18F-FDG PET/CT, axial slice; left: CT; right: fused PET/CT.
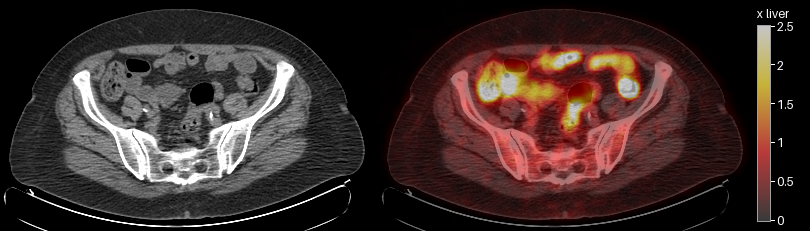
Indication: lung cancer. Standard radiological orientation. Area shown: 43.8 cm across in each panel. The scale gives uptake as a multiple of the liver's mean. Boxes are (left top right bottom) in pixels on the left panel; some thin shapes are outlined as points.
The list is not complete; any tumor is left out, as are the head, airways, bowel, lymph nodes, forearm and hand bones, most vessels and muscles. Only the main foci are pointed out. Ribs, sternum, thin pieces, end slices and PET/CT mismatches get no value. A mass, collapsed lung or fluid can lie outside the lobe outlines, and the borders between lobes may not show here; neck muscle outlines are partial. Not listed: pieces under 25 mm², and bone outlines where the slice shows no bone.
Pelvis.
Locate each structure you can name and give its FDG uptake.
Anatomy and uptake:
- Left iliac artery: (217 94 223 100)
- Right iliac artery: (143 105 148 111)
- Left iliac vein: (212 106 220 114)
- Right iliac vein: (147 110 154 117)
- Left deep back muscles: (197 181 213 190)
- Right deep back muscles: (154 181 180 193)
- Left gluteus maximus: outline 293,136 298,136 304,143 296,158 241,187 229,190 225,188 225,182 230,177; mean uptake 0.2 times the liver's
- Right gluteus maximus: (64 147 149 196); mean uptake 0.3 times the liver's
- Left gluteus medius: outline 298,82 303,84 308,95 303,122 259,150 250,152 252,138 265,122 286,107 292,89; mean uptake 0.3 times the liver's
- Right gluteus medius: outline 63,98 70,102 86,125 113,143 117,158 109,158 90,147 77,144 64,134 57,111 57,103; mean uptake 0.4 times the liver's
- Left gluteus minimus: (261 109 276 121)
- Right gluteus minimus: outline 74,89 78,92 87,113 104,130 93,126 80,115 73,95
- Left iliopsoas: (223 80 274 118); mean uptake 0.3 times the liver's
- Right iliopsoas: (96 97 141 127); mean uptake 0.5 times the liver's
- Left ilium: outline 280,62 293,68 283,95 273,108 252,125 244,154 229,173 221,160 221,146 229,126 254,115 268,101 276,85 277,65; mean uptake 0.7 times the liver's
- Right ilium: outline 82,71 89,74 90,92 99,112 110,123 132,130 145,161 146,169 142,178 138,178 125,166 113,134 85,110 81,92 73,80; mean uptake 0.8 times the liver's
- Sacrum: (134 125 228 184); mean uptake 0.7 times the liver's
There is also increased uptake at (101 72 139 100), (241 78 260 97), (189 101 203 123) and (214 59 236 65) (brightest of these: peak above 2.5 times the liver's mean, the top of the scale), outside the named organs. Uptake is also increased at (175 53 200 67) (peak above 2.5 times the liver's mean, the top of the scale).